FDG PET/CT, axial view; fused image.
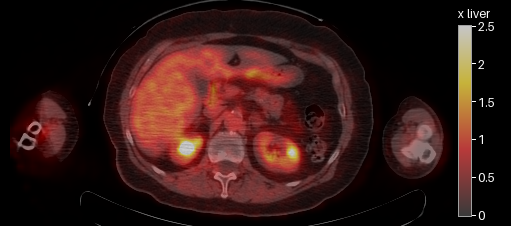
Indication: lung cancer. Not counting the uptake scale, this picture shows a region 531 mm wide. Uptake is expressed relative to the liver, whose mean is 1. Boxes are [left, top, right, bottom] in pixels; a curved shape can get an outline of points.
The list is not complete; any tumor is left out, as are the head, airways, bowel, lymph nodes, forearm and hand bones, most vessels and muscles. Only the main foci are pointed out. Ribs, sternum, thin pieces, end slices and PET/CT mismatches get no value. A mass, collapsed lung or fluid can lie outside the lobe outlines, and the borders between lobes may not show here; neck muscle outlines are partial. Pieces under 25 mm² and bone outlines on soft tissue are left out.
Abdomen.
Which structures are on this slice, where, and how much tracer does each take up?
On this slice:
Left adrenal gland: [250, 116, 267, 129]
Gallbladder: [196, 76, 208, 90]
Left kidney: [253, 131, 299, 172]; mean uptake 1.2 times the liver's
Right kidney: [170, 132, 202, 163]; mean uptake 2.4 times the liver's
Liver: [129, 44, 286, 156]; here 1.0 times the whole liver's mean
Pancreas: [253, 89, 283, 119]; mean uptake 0.5 times the liver's
Stomach: [264, 64, 304, 87]; mean uptake 0.6 times the liver's
Aorta: [224, 111, 242, 129]; mean uptake 0.8 times the liver's
Inferior vena cava: [203, 104, 222, 117]
Portal and splenic vein: [225, 86, 237, 95]
Left deep back muscles: [229, 177, 281, 202]; mean uptake 0.4 times the liver's
Right deep back muscles: [167, 175, 219, 196]; mean uptake 0.5 times the liver's
Right psoas: [202, 157, 207, 165]
Left humerus: [402, 130, 429, 160]
Vertebra: [208, 139, 243, 162] and [214, 173, 235, 197]
Right ribs: [129, 86, 134, 96] and [126, 128, 131, 143] and [152, 166, 163, 173]
Left ribs: [338, 104, 344, 116] and [326, 150, 338, 165] and [284, 181, 300, 186]
Increased uptake in or close to the left kidney lies at [288, 148, 295, 156]; peak over 2.5 x liver, where the scale ends. Increased uptake in or close to the right kidney lies at [179, 141, 194, 154]; peak over 2.5 x liver, where the scale ends.